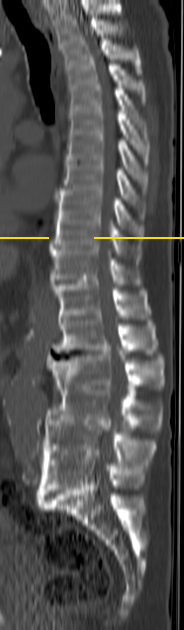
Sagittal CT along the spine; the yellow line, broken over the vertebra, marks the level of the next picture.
The slice is at T10.
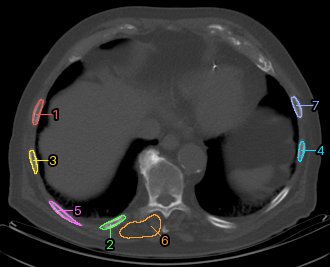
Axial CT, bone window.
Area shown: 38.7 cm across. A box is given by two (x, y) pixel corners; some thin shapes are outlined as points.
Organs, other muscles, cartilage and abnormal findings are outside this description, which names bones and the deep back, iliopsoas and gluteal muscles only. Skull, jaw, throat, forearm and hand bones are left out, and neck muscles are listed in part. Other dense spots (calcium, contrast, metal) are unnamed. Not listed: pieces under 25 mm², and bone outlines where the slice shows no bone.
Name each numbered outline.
1: right rib 7
2: right rib 10
3: right rib 8
4: left rib 8
5: right rib 9
6: right paraspinal muscles
7: left rib 7
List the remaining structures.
Part of T9: (162, 227)-(167, 232)
T10: (139, 151)-(190, 219)
Left rib 6: (260, 61)-(274, 74)
Left rib 9: (266, 188)-(288, 211)
Left rib 10: (206, 216)-(236, 228)
Right rib 6: (70, 57)-(75, 61)
Left paraspinal muscles: (170, 214)-(208, 236)